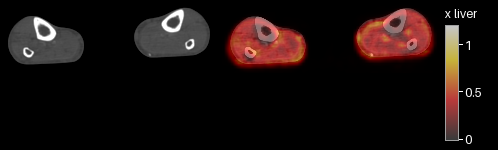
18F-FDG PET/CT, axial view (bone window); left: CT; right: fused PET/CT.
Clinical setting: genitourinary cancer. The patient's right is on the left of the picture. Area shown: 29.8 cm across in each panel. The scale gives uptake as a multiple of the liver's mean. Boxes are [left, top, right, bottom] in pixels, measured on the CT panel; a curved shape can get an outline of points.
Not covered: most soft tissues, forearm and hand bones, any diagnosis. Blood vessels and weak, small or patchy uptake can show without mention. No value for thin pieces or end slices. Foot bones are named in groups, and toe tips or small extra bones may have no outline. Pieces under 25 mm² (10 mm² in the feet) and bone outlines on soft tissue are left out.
Lower legs.
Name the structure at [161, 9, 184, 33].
Left tibia, mean uptake 0.2 times the liver's.
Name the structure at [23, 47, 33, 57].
Right fibula.
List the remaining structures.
Right tibia: [33, 17, 56, 41]; mean uptake 0.2 times the liver's
Left fibula: [185, 38, 194, 49]